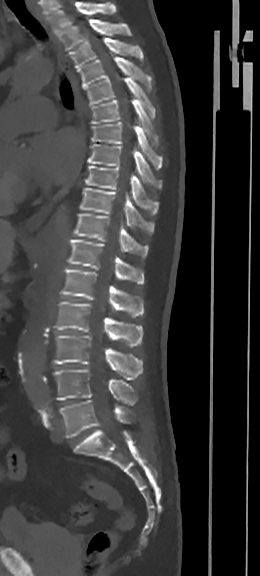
Sagittal CT following the curve of the spine, bone window.
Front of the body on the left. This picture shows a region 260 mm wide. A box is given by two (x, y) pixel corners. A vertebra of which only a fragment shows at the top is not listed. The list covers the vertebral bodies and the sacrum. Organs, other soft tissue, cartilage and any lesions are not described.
C7 at (42, 0)-(52, 9) (cut by the top edge). The T1 vertebra is at (50, 9)-(68, 27). The T2 vertebra is at (61, 25)-(80, 45). T3 at (73, 42)-(93, 62). T4 at (80, 60)-(104, 81). The T5 vertebra is at (87, 79)-(113, 101). T6: (93, 100)-(117, 121). The T7 vertebra is at (95, 122)-(120, 141). T8: (92, 142)-(120, 163). T9: (88, 164)-(117, 187). The T10 vertebra is at (82, 188)-(114, 211). T11: (76, 212)-(108, 237). T12 at (70, 238)-(101, 265). L1: (65, 268)-(95, 295). L2 at (58, 302)-(90, 328). The L3 vertebra is at (57, 334)-(91, 361). L4: (56, 368)-(91, 397). The L5 vertebra is at (62, 400)-(97, 433). Sacrum and coccyx: (73, 428)-(161, 545).